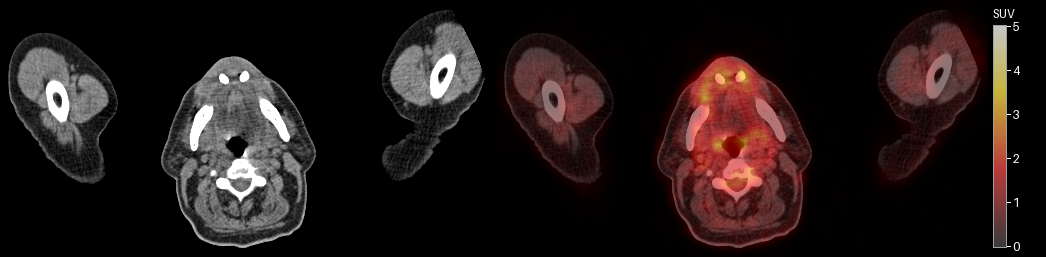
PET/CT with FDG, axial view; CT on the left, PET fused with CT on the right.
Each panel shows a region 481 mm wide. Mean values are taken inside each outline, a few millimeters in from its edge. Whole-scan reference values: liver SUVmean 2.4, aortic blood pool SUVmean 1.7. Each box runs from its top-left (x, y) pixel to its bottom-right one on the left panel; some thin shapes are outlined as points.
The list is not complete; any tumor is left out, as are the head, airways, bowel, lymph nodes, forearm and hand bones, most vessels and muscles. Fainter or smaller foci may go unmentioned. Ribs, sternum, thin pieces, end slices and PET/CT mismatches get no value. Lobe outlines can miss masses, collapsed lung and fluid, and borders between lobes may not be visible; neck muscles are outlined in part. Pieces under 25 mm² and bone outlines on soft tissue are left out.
Level of the upper cervical spine.
Outlined structures:
Left humerus: (430, 52) to (455, 98); SUVmean 0.5
Right humerus: (46, 80) to (68, 122); SUVmean 0.4
Cervical vertebrae (parts of two levels): (231, 159) to (247, 171) and outline (250, 166) (254, 168) (253, 173) (256, 176) (265, 179) (265, 183) (255, 186) (241, 199) (228, 188) (217, 185) (217, 180) (224, 178) (234, 190) (238, 192) (247, 190) (253, 182) (251, 177) (245, 176) and (228, 170) to (236, 177)